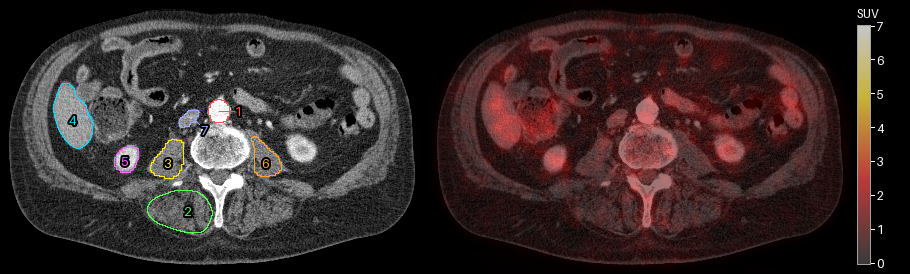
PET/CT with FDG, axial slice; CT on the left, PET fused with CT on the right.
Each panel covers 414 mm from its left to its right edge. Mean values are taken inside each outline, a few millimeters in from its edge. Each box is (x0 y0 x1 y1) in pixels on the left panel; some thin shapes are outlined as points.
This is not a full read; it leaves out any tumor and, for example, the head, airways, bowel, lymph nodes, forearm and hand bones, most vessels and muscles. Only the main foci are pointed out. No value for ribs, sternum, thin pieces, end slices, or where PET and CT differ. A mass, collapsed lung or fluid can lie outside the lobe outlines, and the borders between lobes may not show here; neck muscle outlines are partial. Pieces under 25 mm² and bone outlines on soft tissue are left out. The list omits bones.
Abdomen.
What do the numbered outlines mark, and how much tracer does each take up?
1: aorta, mean SUV 1.6
2: right paraspinal muscles, mean SUV 0.6
3: right psoas muscle, mean SUV 0.8
4: liver, mean SUV 1.8
5: right kidney, mean SUV 1.9
6: left psoas muscle, mean SUV 0.6
7: IVC
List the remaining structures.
Left kidney: (287 134 316 162); mean SUV 1.7
Left paraspinal muscles: (227 188 289 233); mean SUV 0.6